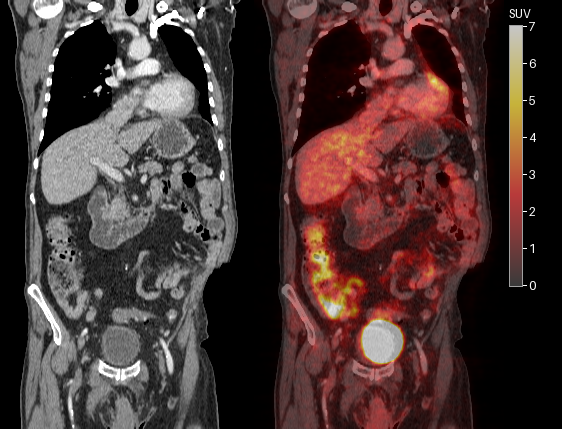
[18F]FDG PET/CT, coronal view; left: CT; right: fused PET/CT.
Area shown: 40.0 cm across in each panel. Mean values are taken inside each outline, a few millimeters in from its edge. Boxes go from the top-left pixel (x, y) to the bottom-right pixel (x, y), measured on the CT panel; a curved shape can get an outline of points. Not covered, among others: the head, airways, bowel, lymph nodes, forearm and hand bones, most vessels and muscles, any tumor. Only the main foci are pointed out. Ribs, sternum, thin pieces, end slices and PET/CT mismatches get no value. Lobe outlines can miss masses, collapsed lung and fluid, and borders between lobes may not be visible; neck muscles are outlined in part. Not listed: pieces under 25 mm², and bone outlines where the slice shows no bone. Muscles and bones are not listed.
The plane lies in the middle of the trunk.
Urinary bladder (101, 326) to (139, 366): peak above SUV 7, the top of the scale. The liver is at (41, 120) to (162, 203), SUVmean 2.5. The right lower lobe is at outline (68, 109) (94, 109) (95, 111) (100, 111) (94, 119) (90, 119) (87, 123) (74, 126) (62, 132) (38, 153) (43, 140) (43, 133) (45, 132) (46, 118), SUVmean 0.3, well below the liver. Right middle lobe (46, 82) to (110, 117): SUVmean 0.4, well below the liver. Left upper lobe outline (166, 24) (168, 26) (176, 26) (190, 37) (195, 45) (195, 50) (200, 56) (206, 77) (209, 121) (202, 117) (201, 112) (198, 110) (201, 92) (194, 82) (184, 76) (178, 67) (174, 65) (168, 47) (159, 33) (160, 28): SUVmean 0.4, well below the liver. Right upper lobe (51, 21) to (115, 93): SUVmean 0.4, well below the liver. Pancreas, (107, 189) to (128, 220) and (138, 161) to (162, 175), SUVmean 1.4, below the liver. Stomach (149, 120) to (194, 158): SUVmean 0.7, well below the liver. The left thyroid lobe is at (132, 0) to (147, 21), SUVmean 1.2, below the liver. The right thyroid lobe is at (114, 0) to (125, 20), SUVmean 1.2, below the liver. Myocardium, outline (168, 73) (183, 75) (192, 82) (195, 88) (194, 106) (183, 117) (165, 119) (164, 117) (152, 115) (149, 111) (174, 112) (183, 109) (187, 104) (189, 94) (183, 81) (171, 80) (158, 83) (159, 79), SUVmean 2.5, similar to the liver. Left atrium (133, 84) to (157, 108): SUVmean 2.5, similar to the liver. Right atrium (115, 96) to (136, 115): SUVmean 2.1, below the liver. Left ventricle (151, 81) to (188, 111): SUVmean 2.4, similar to the liver. Aorta (129, 41) to (150, 59): SUVmean 1.6, below the liver. Left external iliac or femoral artery: outline (160, 339) (164, 341) (167, 345) (167, 349) (169, 350) (172, 362) (171, 372) (168, 370) (168, 365) (166, 364) (166, 354) (163, 351). The right external iliac artery is at (81, 328) to (87, 334). The left external iliac or femoral vein is at (157, 350) to (164, 374). Right external iliac or femoral vein at (77, 335) to (84, 349). Right femoral vein at (76, 367) to (80, 377). The inferior vena cava is at (105, 111) to (130, 128), SUVmean 2.2, similar to the liver. Portal and splenic vein at outline (90, 159) (100, 159) (112, 169) (118, 170) (122, 174) (122, 183) (109, 177) (94, 164) (90, 164) and (140, 174) to (146, 183). The pulmonary artery is at (125, 58) to (157, 76), SUVmean 1.7, below the liver.
On PET there is increased uptake at (107, 318) to (148, 362), in or next to the urinary bladder (peak above SUV 7, the top of the scale).
There is increased uptake outside the named organs at (57, 249) to (77, 284) and (88, 279) to (106, 293) (brightest of these: peak SUV 6.8 in this picture). Uptake is also increased at (65, 296) to (90, 317), (56, 230) to (67, 241) and (98, 309) to (102, 312) (brightest of these: peak above SUV 7, the top of the scale).